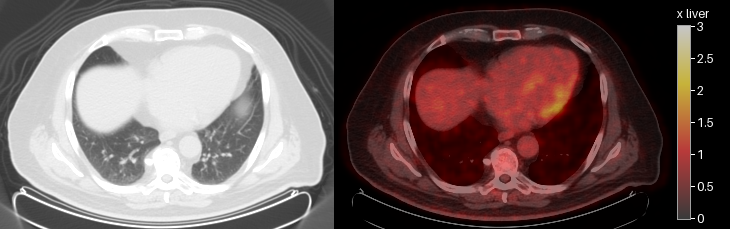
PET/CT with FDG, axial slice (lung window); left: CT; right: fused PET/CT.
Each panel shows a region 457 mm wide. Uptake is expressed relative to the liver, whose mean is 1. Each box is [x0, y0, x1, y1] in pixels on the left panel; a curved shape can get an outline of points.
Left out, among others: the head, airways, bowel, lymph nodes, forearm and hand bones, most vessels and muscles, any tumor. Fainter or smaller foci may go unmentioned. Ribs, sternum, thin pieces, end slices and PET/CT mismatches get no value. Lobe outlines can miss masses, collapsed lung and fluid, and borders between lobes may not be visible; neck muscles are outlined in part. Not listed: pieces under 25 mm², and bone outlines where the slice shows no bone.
Level of the lung bases and upper abdomen.
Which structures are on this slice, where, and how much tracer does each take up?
Liver, [78, 71, 140, 129], here 0.9 times the whole liver's mean. The lower lobe of the left lung is at [192, 92, 263, 184], about 0.4 x liver. The lower lobe of the right lung is at [71, 81, 159, 185], about 0.5 x liver. The middle lobe of the right lung is at [76, 45, 126, 80], about 0.3 x liver. Upper lobe of the left lung: [242, 65, 261, 93]. Heart muscle, outline 218,49 228,50 236,55 240,64 240,74 234,92 226,105 211,118 202,120 199,116 211,109 224,95 234,74 234,61 227,55 214,56 204,65 198,77 182,95 179,88 195,65 203,57, about 1.3 x liver. Left atrium [160, 100, 197, 129]: about 0.9 x liver. Right atrium, [141, 69, 177, 113], about 0.8 x liver. The left ventricle is at [183, 56, 234, 115], about 1.0 x liver. The right ventricle is at [154, 46, 216, 88], about 0.8 x liver. Aorta [179, 135, 201, 157]: about 0.9 x liver. The left paraspinal muscles are at [170, 190, 199, 203], about 0.5 x liver. Right paraspinal muscles, [133, 190, 163, 203], about 0.6 x liver. Left scapula: outline 280,143 282,144 280,153 273,157 260,169 254,171 255,168 262,165 269,158 273,150. Right scapula: outline 53,144 81,173 81,176 78,175 66,162 54,155 52,150. Sternum: [154, 30, 182, 40]. The vertebrae (parts of two levels) are at [142, 149, 191, 194] and [165, 193, 168, 201], about 0.9 x liver. The right ribs are at [89, 36, 106, 51] and [66, 72, 73, 99] and [66, 122, 77, 153] and [96, 179, 143, 192]. Left ribs at [233, 37, 252, 52] and [262, 75, 268, 103] and outline 261,134 263,134 263,139 260,148 246,171 249,157 and outline 181,171 189,179 200,185 223,185 226,188 215,192 195,191 180,178.